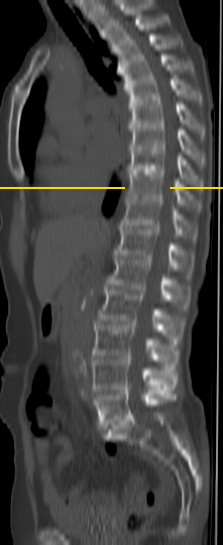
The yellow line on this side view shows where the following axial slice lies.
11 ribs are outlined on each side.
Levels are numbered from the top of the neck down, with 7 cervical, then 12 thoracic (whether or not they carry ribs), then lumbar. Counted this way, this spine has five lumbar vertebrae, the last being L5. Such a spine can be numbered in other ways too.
The slice is at T10.
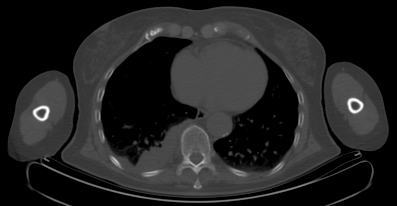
Transverse CT slice, bone window.
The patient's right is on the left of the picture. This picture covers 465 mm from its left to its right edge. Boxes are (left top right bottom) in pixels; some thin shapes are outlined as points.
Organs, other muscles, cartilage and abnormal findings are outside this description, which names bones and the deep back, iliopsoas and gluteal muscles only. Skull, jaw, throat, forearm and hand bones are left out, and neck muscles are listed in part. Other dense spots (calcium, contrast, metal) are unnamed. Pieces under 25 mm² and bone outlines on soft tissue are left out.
Labeled structures:
- Part of T9: (194 181 199 188)
- T10 vertebra: (177 125 217 174)
- Left 5th rib: (284 70 293 82)
- Left 6th rib: (298 93 303 104)
- Left 7th rib: (298 113 303 126)
- Left 8th rib: (294 133 298 145)
- Left 9th rib: (268 162 283 175)
- Left 10th rib: (228 168 246 175)
- Right 4th rib: (135 34 149 49)
- Right 5th rib: (105 68 112 79)
- Right 6th rib: (97 89 103 101)
- Right 7th rib: (95 110 99 123)
- Right 8th rib: (99 130 104 142)
- Right 9th rib: (110 156 121 168)
- Right 10th rib: (142 170 161 176)
- Left humerus: (347 97 362 113)
- Right humerus: (33 105 50 121)
- Left deep back muscles: (201 171 236 184)
- Right deep back muscles: (160 171 193 184)